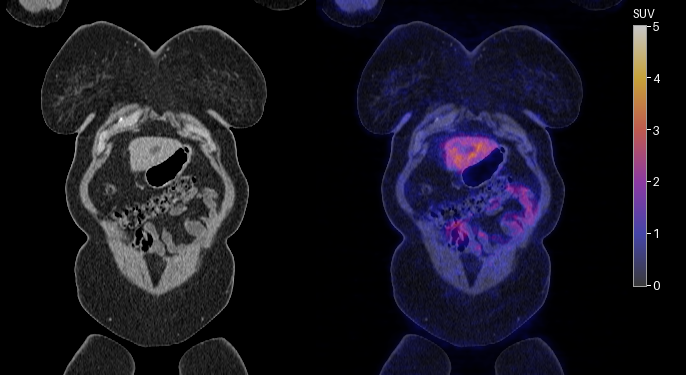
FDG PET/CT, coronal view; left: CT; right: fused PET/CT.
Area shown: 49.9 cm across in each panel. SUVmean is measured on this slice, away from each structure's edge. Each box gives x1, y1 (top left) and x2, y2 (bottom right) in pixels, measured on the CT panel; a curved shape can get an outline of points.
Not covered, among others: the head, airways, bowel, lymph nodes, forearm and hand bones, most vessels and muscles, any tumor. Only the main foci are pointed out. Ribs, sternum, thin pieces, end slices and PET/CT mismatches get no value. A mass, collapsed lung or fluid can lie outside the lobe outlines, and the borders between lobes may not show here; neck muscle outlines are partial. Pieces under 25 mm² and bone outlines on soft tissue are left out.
The plane lies in the front part of the trunk.
On this slice:
- Liver: x1=128 y1=137 x2=181 y2=171; SUVmean 2.2
- Stomach: x1=145 y1=144 x2=191 y2=186; SUVmean 0.6